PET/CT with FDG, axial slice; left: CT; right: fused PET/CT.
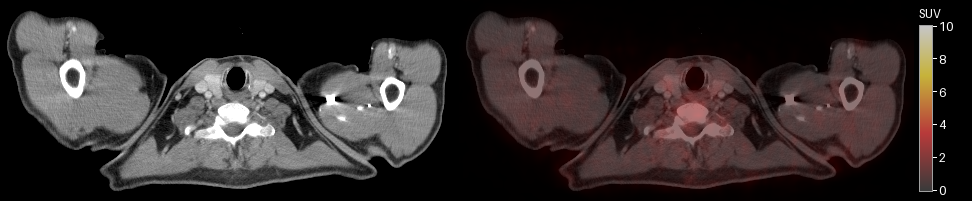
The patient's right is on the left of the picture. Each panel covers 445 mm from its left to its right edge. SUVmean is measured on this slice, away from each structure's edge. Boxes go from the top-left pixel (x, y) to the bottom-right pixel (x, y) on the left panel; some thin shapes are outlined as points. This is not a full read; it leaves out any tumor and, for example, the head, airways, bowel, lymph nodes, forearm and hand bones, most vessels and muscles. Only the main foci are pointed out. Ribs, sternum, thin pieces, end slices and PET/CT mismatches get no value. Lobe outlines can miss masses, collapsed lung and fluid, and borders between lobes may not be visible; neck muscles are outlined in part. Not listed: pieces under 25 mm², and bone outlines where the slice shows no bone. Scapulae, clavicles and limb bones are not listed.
Lower neck and top of the chest.
On this slice:
Left paraspinal muscles: (242, 139) to (268, 164); mean SUV 0.8
Right paraspinal muscles: (200, 141) to (228, 164); mean SUV 0.9
Vertebrae (parts of two levels): (219, 102) to (248, 121) and outline (217, 118) (224, 122) (218, 126) (229, 138) (241, 135) (251, 124) (262, 127) (271, 125) (273, 134) (254, 135) (245, 132) (233, 143) (222, 137) (199, 138) (194, 135) (197, 130) (215, 125); mean SUV 1.4